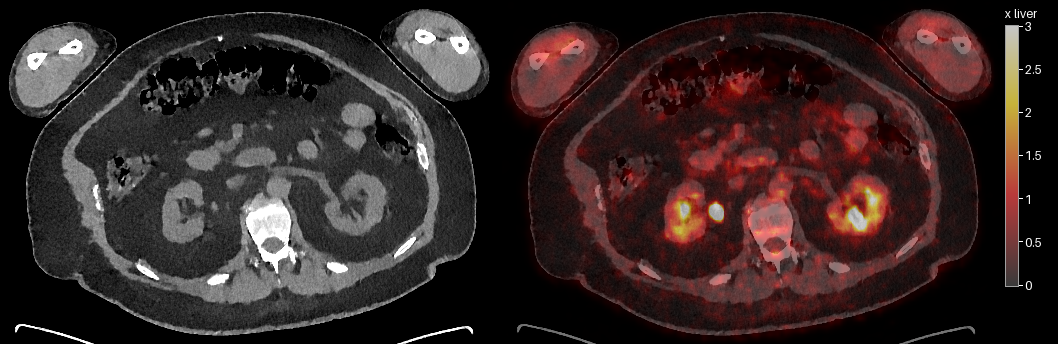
PET/CT with FDG, axial view; left: CT; right: fused PET/CT.
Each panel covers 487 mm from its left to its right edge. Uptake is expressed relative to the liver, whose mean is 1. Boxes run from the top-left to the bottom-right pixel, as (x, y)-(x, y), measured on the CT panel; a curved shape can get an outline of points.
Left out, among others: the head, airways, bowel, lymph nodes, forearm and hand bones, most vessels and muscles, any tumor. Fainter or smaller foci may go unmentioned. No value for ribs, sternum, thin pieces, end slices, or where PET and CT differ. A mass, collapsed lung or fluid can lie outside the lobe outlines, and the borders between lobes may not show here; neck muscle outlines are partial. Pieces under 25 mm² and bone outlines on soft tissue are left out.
Abdominal level.
Left kidney (325, 173)-(386, 234): mean uptake 1.6 times the liver's. The right kidney is at (162, 181)-(201, 241), mean uptake 1.2 times the liver's. The pancreas is at (216, 141)-(232, 149). Aorta (267, 176)-(289, 197): mean uptake 0.8 times the liver's. Inferior vena cava at (227, 175)-(243, 186). The left deep back muscles are at (283, 258)-(345, 292), mean uptake 0.4 times the liver's. Right deep back muscles (210, 267)-(272, 300): mean uptake 0.3 times the liver's. Left psoas: (295, 233)-(299, 240). The right psoas is at (243, 233)-(248, 246). Vertebra, (245, 209)-(290, 241) and (261, 247)-(287, 284), mean uptake 0.9 times the liver's. Right ribs at (93, 185)-(97, 198) and (136, 264)-(159, 278) and (207, 274)-(228, 284). Left ribs: (417, 144)-(428, 169) and (394, 237)-(414, 257) and (326, 262)-(346, 272).
Increased uptake in or close to the left kidney lies at (345, 206)-(368, 230) and (362, 188)-(376, 210); brightest of these: peak over 3 x liver, where the scale ends. Increased uptake in or close to the right kidney lies at (173, 228)-(180, 233) and (176, 202)-(188, 222); brightest of these: peak over 3 x liver, where the scale ends.
Further areas of uptake in the abdomen or pelvis: (207, 203)-(221, 220); peak over 3 x liver, where the scale ends.